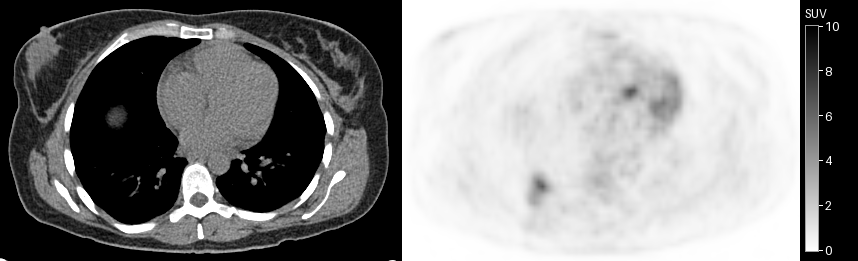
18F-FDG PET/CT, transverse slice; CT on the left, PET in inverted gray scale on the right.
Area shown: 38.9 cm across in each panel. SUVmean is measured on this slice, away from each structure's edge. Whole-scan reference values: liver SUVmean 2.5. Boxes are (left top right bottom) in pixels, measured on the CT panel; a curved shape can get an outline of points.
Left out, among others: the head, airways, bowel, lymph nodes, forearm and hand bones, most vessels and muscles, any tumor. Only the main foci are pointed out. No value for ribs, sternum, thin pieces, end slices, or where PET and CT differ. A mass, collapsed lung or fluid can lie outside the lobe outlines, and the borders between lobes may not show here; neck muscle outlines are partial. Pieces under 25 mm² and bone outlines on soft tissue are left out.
Chest.
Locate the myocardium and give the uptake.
Outline 254,63 273,71 279,93 265,132 257,138 243,139 240,134 257,124 266,107 269,98 266,77 254,73 231,92 211,94 232,74; SUVmean 3.2, above the liver.
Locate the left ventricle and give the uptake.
At (209 74 268 133); SUVmean 2.8, similar to the liver.
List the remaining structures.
Right middle lobe: (77 36 199 112); SUVmean 0.6, well below the liver
Left scapula: (303 171 344 218)
Right ventricle: (186 45 253 96); SUVmean 1.9, below the liver
Left ribs: (292 65 319 98) and (324 114 333 135) and (323 145 330 167) and (295 176 317 207) and (227 206 273 219)
Right lower lobe: (70 105 186 224); SUVmean 0.8, well below the liver
Right deep back muscles: (160 217 196 239); SUVmean 0.9
Left deep back muscles: (204 214 242 236); SUVmean 0.9
Right ribs: (97 34 128 62) and (66 105 73 130) and (64 151 74 176) and (78 188 97 213) and (117 223 155 232)
Right scapula: (55 181 78 211)
Left upper lobe: outline 247,43 270,51 288,63 307,83 322,114 323,139 301,133 261,142 275,119 280,82 272,66 249,50; SUVmean 0.6, well below the liver
Vertebrae (parts of two levels): (171 165 231 221) and (198 225 202 238); SUVmean 2.2
Left lower lobe: (217 134 323 212); SUVmean 1.0, below the liver
Left atrium: (181 113 237 150); SUVmean 1.8, below the liver
Sternum: (180 27 212 38)
Right atrium: (157 73 203 127); SUVmean 1.6, below the liver
Aorta: (207 153 230 175); SUVmean 1.7, below the liver
There is a focus of increased uptake in the right lung field, in or next to the right lower lobe (peak SUV 6.4 in this picture), at (131 176 146 203).